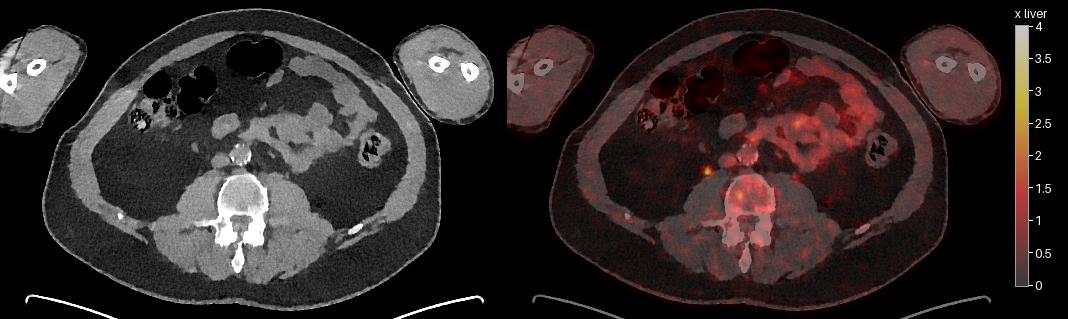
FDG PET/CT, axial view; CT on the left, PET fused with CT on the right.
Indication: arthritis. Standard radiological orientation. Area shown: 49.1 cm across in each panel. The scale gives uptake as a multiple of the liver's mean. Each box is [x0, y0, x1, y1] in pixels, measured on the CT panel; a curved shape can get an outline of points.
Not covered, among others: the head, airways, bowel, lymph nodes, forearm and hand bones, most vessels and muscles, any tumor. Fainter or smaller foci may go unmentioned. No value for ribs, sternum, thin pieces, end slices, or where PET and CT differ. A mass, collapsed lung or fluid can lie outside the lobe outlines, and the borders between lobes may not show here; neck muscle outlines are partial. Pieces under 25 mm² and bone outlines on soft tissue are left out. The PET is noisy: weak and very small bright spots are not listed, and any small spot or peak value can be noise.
Abdomen.
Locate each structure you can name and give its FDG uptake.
[{"structure": "aorta", "location": "[230, 144, 251, 164]", "uptake": "mean uptake 0.9 times the liver's"}, {"structure": "inferior vena cava", "location": "[212, 154, 228, 167]"}, {"structure": "left deep back muscles", "location": "[248, 232, 320, 279]", "uptake": "mean uptake 0.3 times the liver's"}, {"structure": "right deep back muscles", "location": "[160, 229, 230, 278]", "uptake": "mean uptake 0.3 times the liver's"}, {"structure": "left psoas", "location": "[268, 174, 307, 224]", "uptake": "mean uptake 0.3 times the liver's"}, {"structure": "right psoas", "location": "[181, 174, 217, 217]", "uptake": "mean uptake 0.2 times the liver's"}, {"structure": "vertebrae (parts of two levels)", "location": "[195, 174, 266, 246] and [244, 230, 255, 244] and [222, 231, 234, 244] and [233, 250, 243, 272]", "uptake": "mean uptake 1.0 times the liver's"}, {"structure": "left rib", "location": "[349, 223, 362, 233]"}]